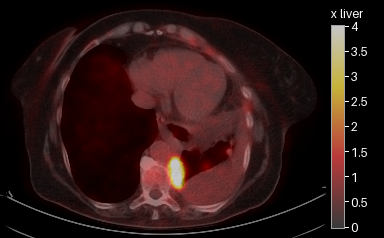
18F-FDG PET/CT, axial slice; PET fused with CT.
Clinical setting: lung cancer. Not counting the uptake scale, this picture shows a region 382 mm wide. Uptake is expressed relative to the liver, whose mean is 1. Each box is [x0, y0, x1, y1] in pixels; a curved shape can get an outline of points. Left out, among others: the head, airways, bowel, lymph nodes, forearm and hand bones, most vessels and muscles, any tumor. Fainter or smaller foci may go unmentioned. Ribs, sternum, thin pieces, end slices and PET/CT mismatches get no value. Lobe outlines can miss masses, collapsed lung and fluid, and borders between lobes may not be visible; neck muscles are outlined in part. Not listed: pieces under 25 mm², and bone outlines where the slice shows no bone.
The slice passes through the chest.
| Structure | Location | Uptake |
|---|---|---|
| left lower lobe | [181, 141, 229, 181] and [171, 126, 186, 141] | - |
| right lower lobe | [62, 73, 155, 202] | mean uptake 0.3 times the liver's |
| right middle lobe | [72, 44, 125, 75] | - |
| myocardium | outline 206,63 217,65 223,70 226,77 224,96 206,118 194,122 184,120 170,103 170,90 186,73 | - |
| right atrium | [129, 64, 164, 97] | mean uptake 0.7 times the liver's |
| left ventricle | [176, 69, 221, 113] | mean uptake 0.7 times the liver's |
| right ventricle | [147, 49, 207, 89] | mean uptake 0.7 times the liver's |
| aorta | [150, 140, 170, 160] | mean uptake 0.9 times the liver's |
| inferior vena cava | [132, 92, 154, 109] | - |
| left deep back muscles | [159, 207, 186, 219] | - |
| right deep back muscles | [122, 206, 149, 216] | - |
| vertebrae (parts of two levels) | [130, 162, 179, 210] and [152, 210, 157, 219] | mean uptake 1.1 times the liver's |
| right ribs | [62, 77, 68, 89] and [63, 148, 70, 173] and [94, 202, 113, 208] | - |
| left ribs | [221, 59, 233, 71] and [242, 87, 250, 98] and [246, 113, 252, 127] and [244, 146, 249, 168] and [194, 201, 226, 211] | - |
There is a focus of increased uptake in the chest, left of the midline, next to the left lower lobe and the spine (peak above 4 times the liver's mean, the top of the scale), at [166, 155, 186, 190].